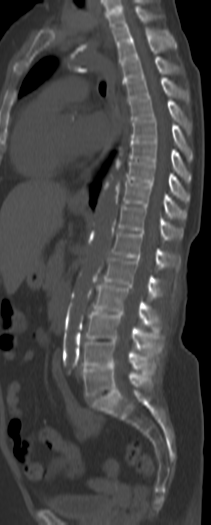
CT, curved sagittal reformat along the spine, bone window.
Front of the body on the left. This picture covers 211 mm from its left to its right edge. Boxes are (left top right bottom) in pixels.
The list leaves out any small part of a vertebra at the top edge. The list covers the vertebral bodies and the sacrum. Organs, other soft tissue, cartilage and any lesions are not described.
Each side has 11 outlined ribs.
Levels are numbered from the top of the neck down, with 7 cervical, then 12 thoracic (whether or not they carry ribs), then lumbar. Counted this way, this spine has five lumbar vertebrae, the last being L5. Such a spine can be numbered in other ways too.
C7 at (106 0 120 11) (cut by the top edge). T1: (109 12 124 23). T2: (113 27 130 42). T3 at (117 43 134 60). T4: (121 60 142 77). The T5 vertebra is at (126 79 147 98). T6: (131 99 152 119). T7: (134 120 155 137). T8 at (132 142 155 160). T9: (129 162 153 182). T10: (125 183 149 203). T11: (120 207 145 230). The T12 vertebra is at (114 234 141 257). L1 at (106 258 136 284). L2: (96 285 125 310). L3 at (88 312 117 338). L4: (84 342 113 365). L5 at (84 366 113 395). The sacrum and coccyx are at (92 387 175 509).